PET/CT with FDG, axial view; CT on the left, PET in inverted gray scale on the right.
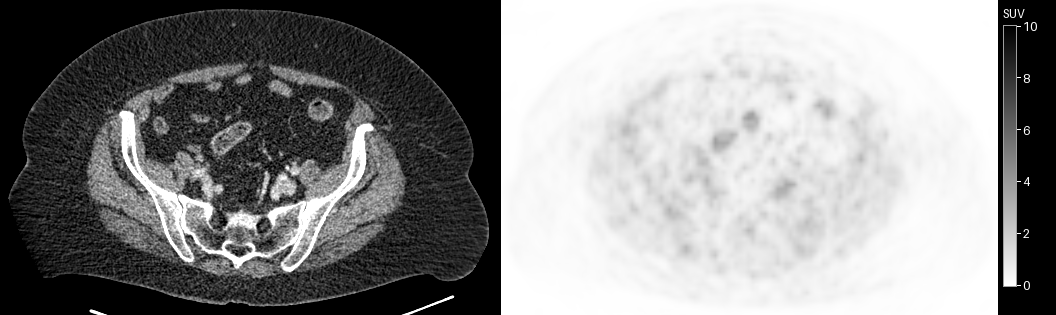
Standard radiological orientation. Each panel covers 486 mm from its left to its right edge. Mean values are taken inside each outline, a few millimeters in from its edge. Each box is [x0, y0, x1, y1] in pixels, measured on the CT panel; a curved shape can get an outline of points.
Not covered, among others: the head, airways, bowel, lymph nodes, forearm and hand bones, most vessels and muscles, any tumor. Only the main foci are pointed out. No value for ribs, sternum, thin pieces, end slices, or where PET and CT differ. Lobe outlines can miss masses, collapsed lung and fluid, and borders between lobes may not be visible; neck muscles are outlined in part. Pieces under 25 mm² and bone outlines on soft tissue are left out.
Pelvis.
On this slice:
Left iliac artery: [291, 166, 297, 174]
Right iliac artery: [192, 169, 203, 177]
Left iliac vein: [280, 180, 296, 194]
Right iliac vein: [200, 175, 211, 187]
Left paraspinal muscles: [243, 260, 273, 276]; mean SUV 0.9
Right paraspinal muscles: [201, 257, 231, 274]; mean SUV 1.1
Left gluteus maximus: outline 369,225 379,225 380,230 367,244 339,259 320,265 311,264 321,249; mean SUV 0.9
Right gluteus maximus: outline 100,209 114,212 153,235 168,246 171,256 166,259 157,256 107,230 98,217; mean SUV 1.0
Left gluteus medius: outline 380,146 393,154 402,178 393,207 331,239 320,240 321,228 328,218 365,191 374,180; mean SUV 1.1
Right gluteus medius: outline 98,140 105,141 117,176 156,211 159,230 92,196 87,185 87,163 92,146; mean SUV 1.1
Left gluteus minimus: outline 366,137 373,138 376,148 373,173 362,187 348,194 365,171
Right gluteus minimus: outline 115,126 119,128 120,153 142,190 127,180 115,163 111,137
Left iliopsoas muscle: [298, 131, 354, 196]; mean SUV 1.2
Right iliopsoas muscle: [137, 140, 194, 190]; mean SUV 1.2
Left iliac bone: outline 361,124 371,126 371,130 364,134 364,171 353,187 331,206 307,256 293,270 283,270 281,261 291,253 292,243 301,228 304,203 327,195 348,176 355,151 355,131; mean SUV 1.6
Right iliac bone: outline 123,111 133,114 137,162 143,173 161,188 182,197 179,201 182,208 180,225 193,260 184,260 172,247 164,233 154,198 127,167 121,147 120,112; mean SUV 1.8
Sacrum: [181, 197, 303, 268]; mean SUV 1.1